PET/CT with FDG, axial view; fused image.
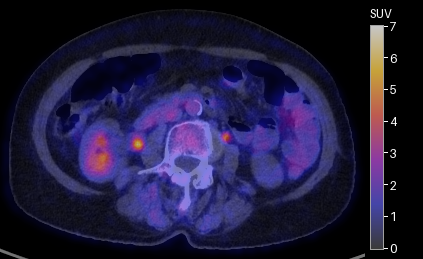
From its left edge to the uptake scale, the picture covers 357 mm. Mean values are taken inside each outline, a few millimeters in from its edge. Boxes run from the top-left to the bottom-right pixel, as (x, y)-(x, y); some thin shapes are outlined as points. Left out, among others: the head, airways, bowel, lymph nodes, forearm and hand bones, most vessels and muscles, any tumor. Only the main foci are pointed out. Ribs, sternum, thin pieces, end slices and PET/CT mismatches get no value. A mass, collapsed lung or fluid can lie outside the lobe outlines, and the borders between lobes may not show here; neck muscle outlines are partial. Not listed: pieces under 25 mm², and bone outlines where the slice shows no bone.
The slice passes through the abdomen.
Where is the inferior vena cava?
At (161, 109)-(182, 120).
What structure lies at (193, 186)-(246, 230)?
Left deep back muscles, SUVmean about 1.0.
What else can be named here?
Left psoas: (224, 145)-(236, 170); SUVmean about 0.9
Right kidney: (78, 118)-(126, 182)
Vertebrae (parts of two levels): outline (188, 121) (207, 125) (211, 151) (206, 162) (211, 167) (213, 181) (208, 184) (200, 173) (192, 174) (188, 180) (188, 204) (183, 208) (185, 188) (180, 172) (170, 175) (166, 172) (139, 172) (163, 161) (170, 129) and (172, 173)-(182, 183) and (193, 175)-(205, 188); SUVmean about 2.1
Right psoas: (142, 129)-(162, 163); SUVmean about 1.0
Aorta: (186, 99)-(202, 115)
Pancreas: (161, 96)-(171, 102) and (153, 104)-(160, 111)
Right deep back muscles: (120, 180)-(178, 226); SUVmean about 1.3
Left kidney: (250, 152)-(282, 188)
On PET there is increased uptake at (98, 154)-(106, 166), in or next to the right kidney (peak SUV 4.8 in this picture).
Further areas of uptake in the abdomen or pelvis: (133, 139)-(141, 148); peak SUV 6.3 in this picture.